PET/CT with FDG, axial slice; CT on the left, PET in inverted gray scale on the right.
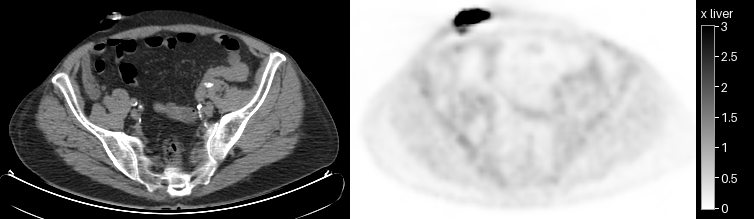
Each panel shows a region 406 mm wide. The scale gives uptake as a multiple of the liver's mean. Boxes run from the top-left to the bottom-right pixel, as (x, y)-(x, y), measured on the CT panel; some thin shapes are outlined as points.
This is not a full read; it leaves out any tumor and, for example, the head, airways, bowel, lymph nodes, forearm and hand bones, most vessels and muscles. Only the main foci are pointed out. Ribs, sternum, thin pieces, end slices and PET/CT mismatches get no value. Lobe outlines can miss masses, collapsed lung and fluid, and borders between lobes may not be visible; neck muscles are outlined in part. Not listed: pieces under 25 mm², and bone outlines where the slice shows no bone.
The slice passes through the pelvis.
The left iliac artery is at (204, 77)-(212, 87). Right iliac artery at (130, 98)-(136, 105). Left iliac vein: (203, 102)-(213, 114). Right iliac vein: (131, 109)-(137, 118). The left gluteus maximus is at outline (285, 137) (292, 137) (295, 141) (286, 154) (224, 187) (213, 189) (210, 186) (211, 179) (223, 169), mean uptake 0.3 times the liver's. Right gluteus maximus, outline (60, 149) (78, 153) (134, 181) (144, 189) (146, 195) (139, 196) (84, 175) (60, 159) (57, 154), mean uptake 0.4 times the liver's. Left gluteus medius (241, 71)-(300, 150): mean uptake 0.4 times the liver's. Right gluteus medius, (37, 96)-(105, 159), mean uptake 0.4 times the liver's. Left gluteus minimus at outline (278, 71) (281, 72) (280, 85) (271, 108) (263, 116) (250, 121) (264, 101). Right gluteus minimus: outline (56, 89) (61, 92) (82, 127) (77, 126) (68, 118) (55, 93). The left iliopsoas is at outline (264, 62) (266, 66) (258, 87) (241, 108) (225, 111) (209, 97) (208, 90) (216, 81) (239, 90) (250, 88), mean uptake 0.5 times the liver's. The right iliopsoas is at (88, 90)-(128, 128) and (75, 90)-(84, 110), mean uptake 0.7 times the liver's. Left ilium outline (276, 52) (285, 59) (277, 66) (263, 101) (246, 121) (239, 137) (225, 155) (215, 158) (210, 151) (210, 142) (216, 125) (226, 114) (239, 110) (256, 95) (270, 55): mean uptake 0.6 times the liver's. Right ilium outline (60, 73) (66, 74) (82, 114) (90, 122) (121, 134) (123, 145) (134, 157) (135, 170) (131, 176) (123, 173) (114, 164) (100, 139) (73, 113) (64, 94) (52, 81): mean uptake 0.7 times the liver's. Sacrum outline (211, 126) (215, 126) (215, 131) (209, 142) (209, 152) (215, 167) (207, 183) (197, 183) (187, 194) (172, 195) (165, 179) (150, 191) (136, 178) (135, 157) (122, 141) (123, 135) (140, 141) (141, 153) (149, 162) (147, 170) (152, 174) (160, 175) (169, 168) (179, 173) (191, 174) (208, 160) (207, 131): mean uptake 0.6 times the liver's.
There is also increased uptake at (104, 8)-(140, 26) (peak above 3 times the liver's mean, the top of the scale), outside the named organs.